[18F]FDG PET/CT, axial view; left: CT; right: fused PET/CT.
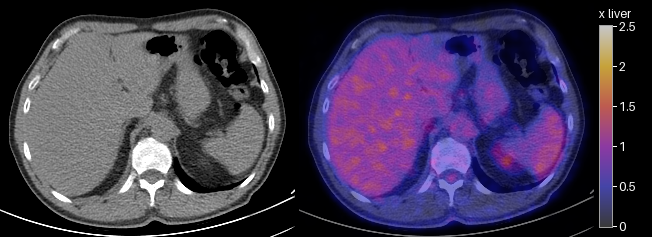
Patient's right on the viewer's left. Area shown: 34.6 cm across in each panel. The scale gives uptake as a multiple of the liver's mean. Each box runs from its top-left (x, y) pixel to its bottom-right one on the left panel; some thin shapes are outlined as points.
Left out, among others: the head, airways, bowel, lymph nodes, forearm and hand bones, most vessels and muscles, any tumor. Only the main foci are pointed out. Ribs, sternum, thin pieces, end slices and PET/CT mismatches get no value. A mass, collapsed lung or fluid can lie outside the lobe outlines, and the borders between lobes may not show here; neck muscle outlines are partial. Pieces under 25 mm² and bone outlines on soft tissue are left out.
Level of the lung bases and upper abdomen.
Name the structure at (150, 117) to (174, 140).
Aorta, about 0.8 x liver.
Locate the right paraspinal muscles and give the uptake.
At (86, 192) to (147, 217); about 0.3 x liver.
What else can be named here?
IVC: (124, 110) to (137, 118)
Left paraspinal muscles: (156, 190) to (224, 214); about 0.3 x liver
Stomach with its contents: (145, 33) to (210, 119); about 0.6 x liver
Left ribs: (261, 80) to (267, 91) and (269, 115) to (273, 129) and (241, 174) to (254, 186) and (175, 180) to (192, 194)
Right ribs: (29, 76) to (38, 88) and (24, 98) to (29, 112) and (24, 143) to (29, 159) and (119, 173) to (134, 192) and (52, 191) to (69, 201)
Liver: (28, 32) to (160, 195); mean uptake on this slice 1.0 times the whole liver's mean
Lower lobe of the left lung: outline (175, 160) (182, 171) (193, 182) (208, 190) (195, 191) (184, 185) (175, 171)
Spleen: (204, 105) to (264, 174); about 0.9 x liver
Vertebra: (132, 139) to (170, 173) and (140, 180) to (162, 205)
Right adrenal: (119, 120) to (128, 144)